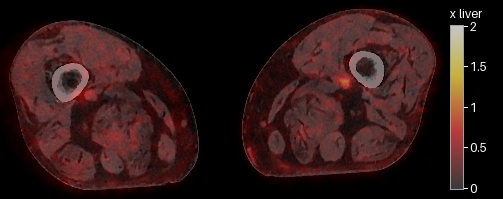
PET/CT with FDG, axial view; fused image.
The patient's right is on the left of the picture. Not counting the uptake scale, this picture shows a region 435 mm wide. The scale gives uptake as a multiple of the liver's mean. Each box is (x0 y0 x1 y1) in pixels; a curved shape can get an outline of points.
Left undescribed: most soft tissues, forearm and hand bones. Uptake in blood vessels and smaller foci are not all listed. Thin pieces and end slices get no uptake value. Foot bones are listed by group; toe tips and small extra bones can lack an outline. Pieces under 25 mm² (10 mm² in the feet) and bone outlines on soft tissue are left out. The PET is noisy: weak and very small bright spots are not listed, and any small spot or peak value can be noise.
The slice passes through the thighs.
Left femur (350 50 384 88): mean uptake 0.1 times the liver's. The right femur is at (52 62 87 101), mean uptake 0.1 times the liver's.